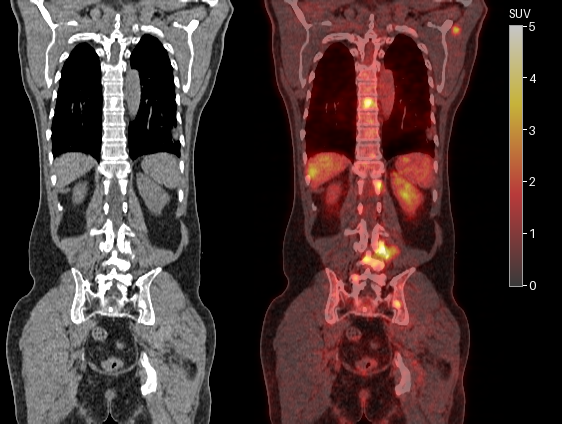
18F-FDG PET/CT, coronal view; left: CT; right: fused PET/CT.
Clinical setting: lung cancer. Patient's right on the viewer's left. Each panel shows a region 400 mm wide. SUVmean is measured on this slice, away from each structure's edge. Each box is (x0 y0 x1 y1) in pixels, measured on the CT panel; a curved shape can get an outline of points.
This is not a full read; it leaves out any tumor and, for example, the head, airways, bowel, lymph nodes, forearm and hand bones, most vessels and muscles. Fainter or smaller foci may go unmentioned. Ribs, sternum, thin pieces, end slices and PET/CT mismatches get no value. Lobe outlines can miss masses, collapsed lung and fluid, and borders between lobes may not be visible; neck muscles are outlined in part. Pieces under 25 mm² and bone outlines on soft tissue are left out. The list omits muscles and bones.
The plane lies in the back part of the trunk.
[{"structure": "left kidney", "location": "(136 173 169 213)", "uptake": "SUVmean 2.5"}, {"structure": "right kidney", "location": "(72 182 86 203)"}, {"structure": "liver", "location": "(54 152 94 187)", "uptake": "SUVmean 2.1"}, {"structure": "left lower lobe", "location": "(128 54 179 158)", "uptake": "SUVmean 0.6"}, {"structure": "right lower lobe", "location": "(51 49 101 158)", "uptake": "SUVmean 0.6"}, {"structure": "left upper lobe", "location": "(132 36 171 74)", "uptake": "SUVmean 0.5"}, {"structure": "right upper lobe", "location": "(70 43 89 55)"}, {"structure": "spleen", "location": "(141 152 179 187)", "uptake": "SUVmean 1.8"}, {"structure": "aorta", "location": "(125 69 140 119)", "uptake": "SUVmean 1.5"}]
There is a focus of increased uptake at the edge of the spine (peak SUV 4.6 in this picture), at (125 246 132 256). There is a focus of increased uptake in the spine (peak SUV 4.4 in this picture), at (112 101 116 104). At the edge of a vertebra, degenerative change or muscle can take up FDG; infection, inflammation or a tumor can look the same.